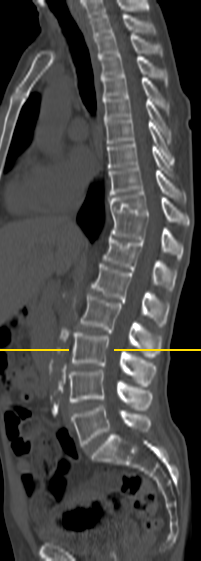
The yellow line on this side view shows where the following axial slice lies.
The slice is at L3.
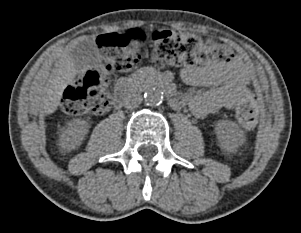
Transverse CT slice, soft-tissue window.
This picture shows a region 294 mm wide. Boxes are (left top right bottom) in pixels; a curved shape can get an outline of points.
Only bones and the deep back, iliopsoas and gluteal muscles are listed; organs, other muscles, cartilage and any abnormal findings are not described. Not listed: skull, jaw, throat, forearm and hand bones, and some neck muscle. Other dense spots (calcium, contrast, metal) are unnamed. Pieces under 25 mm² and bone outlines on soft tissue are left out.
[{"structure": "part of L2", "location": "(143 178 151 199) and (132 161 140 170) and (157 161 163 170)"}, {"structure": "L3", "location": "outline 143,109 165,118 171,150 193,167 175,162 164,174 166,166 163,161 152,159 158,153 156,143 137,146 137,154 142,159 135,159 128,173 119,160 100,160 124,147 129,120"}, {"structure": "left paraspinal muscles", "location": "(155 169 214 210)"}, {"structure": "right paraspinal muscles", "location": "(81 166 139 208)"}, {"structure": "left psoas muscle", "location": "(172 114 202 157)"}, {"structure": "right psoas muscle", "location": "(88 112 122 154)"}]